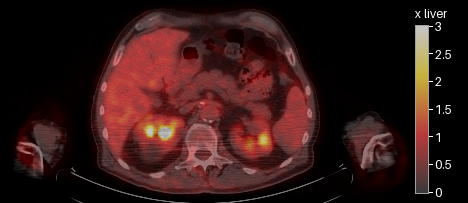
[18F]FDG PET/CT, transverse slice; fused image.
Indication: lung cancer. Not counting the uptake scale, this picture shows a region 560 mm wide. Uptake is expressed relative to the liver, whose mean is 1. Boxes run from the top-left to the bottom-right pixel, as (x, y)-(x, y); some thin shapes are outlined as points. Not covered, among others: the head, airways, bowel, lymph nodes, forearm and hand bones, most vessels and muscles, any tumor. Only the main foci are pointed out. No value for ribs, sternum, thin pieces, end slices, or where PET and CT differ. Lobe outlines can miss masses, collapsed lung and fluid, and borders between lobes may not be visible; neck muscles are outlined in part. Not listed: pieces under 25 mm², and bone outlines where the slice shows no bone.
Abdomen.
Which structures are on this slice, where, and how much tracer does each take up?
[{"structure": "left kidney", "location": "(229, 120)-(271, 157)", "uptake": "mean uptake 1.1 times the liver's"}, {"structure": "right kidney", "location": "(134, 115)-(184, 152)", "uptake": "mean uptake 1.2 times the liver's"}, {"structure": "liver", "location": "(104, 29)-(189, 154)", "uptake": "mean uptake on this slice 1.0 times the whole liver's mean"}, {"structure": "pancreas", "location": "outline (211, 70) (218, 70) (223, 76) (233, 77) (239, 95) (244, 99) (244, 104) (250, 101) (266, 104) (270, 112) (269, 118) (261, 118) (243, 106) (236, 105) (228, 99) (227, 92) (222, 87) (205, 87) (198, 90) (196, 94) (192, 90) (185, 90) (186, 86) (192, 84) (195, 76) (203, 72) (209, 73)", "uptake": "mean uptake 0.6 times the liver's"}, {"structure": "spleen", "location": "(272, 86)-(305, 153)", "uptake": "mean uptake 0.8 times the liver's"}, {"structure": "stomach", "location": "(178, 36)-(214, 83)", "uptake": "mean uptake 0.6 times the liver's"}, {"structure": "aorta", "location": "(200, 106)-(218, 120)", "uptake": "mean uptake 0.7 times the liver's"}, {"structure": "inferior vena cava", "location": "(179, 103)-(193, 113)"}, {"structure": "portal and splenic vein", "location": "(180, 91)-(194, 99) and (211, 87)-(227, 100)"}, {"structure": "left deep back muscles", "location": "(209, 166)-(259, 187)", "uptake": "mean uptake 0.3 times the liver's"}, {"structure": "right deep back muscles", "location": "(161, 170)-(201, 187)", "uptake": "mean uptake 0.4 times the liver's"}, {"structure": "left humerus", "location": "(363, 134)-(385, 163)", "uptake": "mean uptake 0.3 times the liver's"}, {"structure": "right humerus", "location": "(31, 144)-(42, 166)"}, {"structure": "vertebra", "location": "(175, 124)-(231, 170)", "uptake": "mean uptake 0.6 times the liver's"}, {"structure": "right ribs", "location": "(113, 49)-(122, 65) and (101, 83)-(105, 91) and (100, 106)-(103, 114) and (103, 129)-(107, 138) and (118, 159)-(128, 168) and (150, 172)-(164, 177)"}, {"structure": "left ribs", "location": "(285, 49)-(294, 65) and (306, 87)-(309, 94) and (308, 109)-(311, 117) and (303, 133)-(307, 143) and (280, 158)-(291, 167) and (242, 168)-(255, 173)"}]
Increased uptake in or close to the left kidney lies at (260, 135)-(266, 143); peak uptake 2.6 times the liver's mean. On PET there is increased uptake at (146, 125)-(153, 136) and (158, 126)-(172, 139), in or next to the right kidney (highest among them: peak above 3 times the liver's mean, the top of the scale).